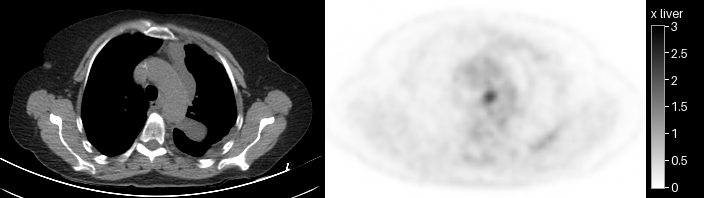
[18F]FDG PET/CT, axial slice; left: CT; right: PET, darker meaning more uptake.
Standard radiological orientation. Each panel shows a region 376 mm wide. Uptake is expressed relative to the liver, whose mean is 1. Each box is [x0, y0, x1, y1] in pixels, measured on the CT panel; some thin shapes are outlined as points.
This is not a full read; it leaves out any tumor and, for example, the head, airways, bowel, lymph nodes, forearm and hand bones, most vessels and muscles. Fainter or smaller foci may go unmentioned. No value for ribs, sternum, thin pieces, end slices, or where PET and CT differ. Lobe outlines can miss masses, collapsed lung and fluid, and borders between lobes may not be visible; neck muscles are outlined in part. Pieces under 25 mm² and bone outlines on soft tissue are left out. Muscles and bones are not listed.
The slice passes through the chest.
[{"structure": "left lower lobe", "location": "[173, 130, 208, 156]"}, {"structure": "left upper lobe", "location": "[184, 44, 235, 145]", "uptake": "mean uptake 0.3 times the liver's"}, {"structure": "right upper lobe", "location": "[81, 34, 161, 156]", "uptake": "mean uptake 0.2 times the liver's"}, {"structure": "aorta", "location": "[148, 58, 185, 125]", "uptake": "mean uptake 0.8 times the liver's"}]
A focus of increased uptake lies in the chest, near the midline, next to the aorta, at [159, 94, 161, 102]; peak uptake 1.8 times the liver's mean.